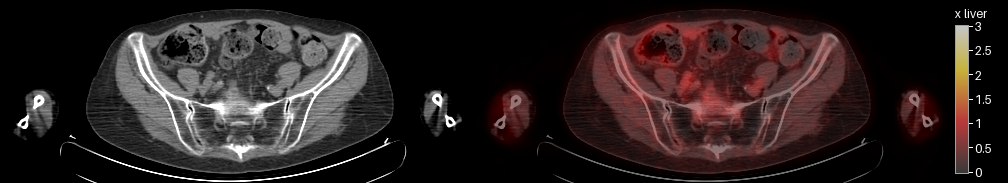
PET/CT with FDG, axial slice; left: CT; right: fused PET/CT.
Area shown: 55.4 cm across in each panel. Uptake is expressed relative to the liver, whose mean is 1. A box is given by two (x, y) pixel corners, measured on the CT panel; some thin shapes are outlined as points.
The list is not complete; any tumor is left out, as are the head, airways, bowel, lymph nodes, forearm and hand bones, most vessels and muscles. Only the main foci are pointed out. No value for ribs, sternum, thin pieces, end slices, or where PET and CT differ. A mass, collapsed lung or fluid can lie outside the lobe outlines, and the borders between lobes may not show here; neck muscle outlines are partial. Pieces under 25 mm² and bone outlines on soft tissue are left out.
The slice passes through the pelvis.
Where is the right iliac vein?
At (199, 79)-(211, 93).
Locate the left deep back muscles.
At (249, 151)-(263, 157).
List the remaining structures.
Right ilium: outline (133, 33) (142, 35) (143, 50) (157, 81) (167, 91) (189, 101) (189, 125) (197, 145) (192, 150) (179, 139) (165, 99) (142, 75) (136, 55) (127, 42) (127, 38); mean uptake 0.3 times the liver's
Sacrum: (190, 99)-(286, 158); mean uptake 0.2 times the liver's
Left iliacus: outline (331, 61) (333, 61) (331, 69) (321, 80) (302, 91) (292, 91) (293, 87) (308, 74) (324, 68); mean uptake 0.3 times the liver's
Left gluteus medius: outline (359, 56) (366, 62) (362, 84) (351, 96) (307, 127) (307, 119) (315, 102) (348, 73); mean uptake 0.3 times the liver's
Right gluteus medius: outline (119, 61) (127, 65) (141, 86) (165, 108) (171, 120) (170, 128) (162, 126) (138, 110) (124, 97) (116, 79) (116, 66); mean uptake 0.4 times the liver's
Right iliopsoas: (150, 62)-(198, 96); mean uptake 0.4 times the liver's
Left ilium: outline (348, 33) (355, 34) (360, 39) (359, 45) (350, 54) (338, 76) (313, 99) (298, 140) (285, 148) (288, 98) (311, 89) (331, 71); mean uptake 0.3 times the liver's
Right gluteus maximus: outline (139, 116) (148, 119) (173, 136) (182, 149) (175, 148) (152, 135) (141, 124); mean uptake 0.3 times the liver's
Right gluteus minimus: outline (129, 50) (133, 55) (140, 73) (152, 90) (147, 88) (136, 77) (129, 60)
Right iliac artery: (207, 73)-(213, 79)
Left iliac artery: (274, 82)-(280, 85)
Left iliac vein: (270, 86)-(282, 95)
Right deep back muscles: (207, 145)-(235, 159); mean uptake 0.3 times the liver's
Left psoas: (278, 63)-(299, 86); mean uptake 0.4 times the liver's
Left gluteus maximus: (302, 111)-(342, 144); mean uptake 0.3 times the liver's